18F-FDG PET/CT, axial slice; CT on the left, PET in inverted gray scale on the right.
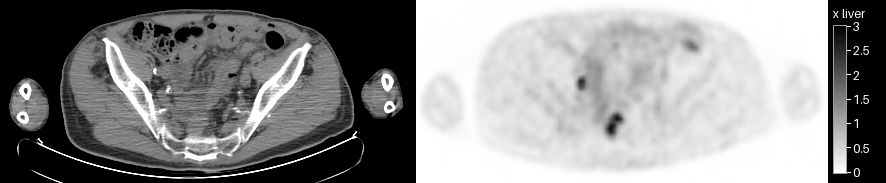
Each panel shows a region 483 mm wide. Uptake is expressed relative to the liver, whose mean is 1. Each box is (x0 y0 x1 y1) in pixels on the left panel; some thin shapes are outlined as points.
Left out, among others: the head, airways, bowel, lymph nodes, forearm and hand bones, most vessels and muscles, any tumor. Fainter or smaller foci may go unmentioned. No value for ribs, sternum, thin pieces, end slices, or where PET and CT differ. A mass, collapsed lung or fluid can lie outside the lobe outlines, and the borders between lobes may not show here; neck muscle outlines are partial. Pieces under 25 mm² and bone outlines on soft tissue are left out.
The slice passes through the pelvis.
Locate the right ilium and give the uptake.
Outline 104,38 118,48 126,65 150,94 153,108 157,111 157,121 161,126 157,136 114,81 106,59; mean uptake 0.5 times the liver's.
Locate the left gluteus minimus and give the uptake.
Outline 315,51 320,51 323,56 310,79 298,91 279,101 282,94 304,71 309,55; mean uptake 0.3 times the liver's.
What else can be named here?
Right gluteus maximus: (91 117 168 158); mean uptake 0.4 times the liver's
Right external iliac artery: (154 68 160 74)
Left gluteus maximus: outline 329,107 331,110 328,117 304,133 247,157 238,157 240,149 269,128; mean uptake 0.3 times the liver's
Sacrum: (161 126 240 160); mean uptake 0.3 times the liver's
Right iliac vein: (159 67 169 78)
Right iliopsoas: (109 33 151 80); mean uptake 0.3 times the liver's
Right gluteus minimus: outline 94,44 101,48 106,67 126,101 121,100 107,87 94,68 91,58; mean uptake 0.4 times the liver's
Right gluteus medius: outline 82,49 87,52 90,73 114,98 138,116 140,122 137,125 124,123 109,115 93,117 80,107 73,89 72,67 75,55; mean uptake 0.4 times the liver's
Left iliac vein: (239 73 250 86)
Left gluteus medius: (270 55 336 121); mean uptake 0.3 times the liver's
Left iliopsoas: outline 298,39 303,39 303,43 267,79 260,80 252,73 250,62 254,55 261,54 270,58; mean uptake 0.3 times the liver's
Left ilium: outline 307,43 310,46 296,80 243,141 240,129 245,125 260,89 281,69 293,52; mean uptake 0.5 times the liver's
Left external iliac artery: (243 66 248 72)
Further areas of uptake in the abdomen or pelvis: (191 114 205 133) and (163 79 168 87); brightest of these: peak uptake 2.9 times the liver's mean.